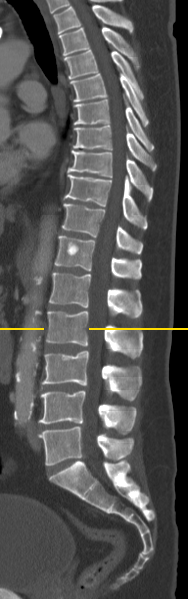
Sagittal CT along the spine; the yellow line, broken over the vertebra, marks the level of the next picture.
The line runs through the body of L2.
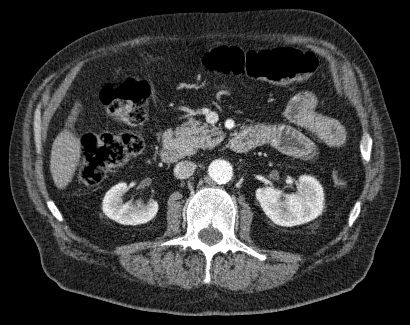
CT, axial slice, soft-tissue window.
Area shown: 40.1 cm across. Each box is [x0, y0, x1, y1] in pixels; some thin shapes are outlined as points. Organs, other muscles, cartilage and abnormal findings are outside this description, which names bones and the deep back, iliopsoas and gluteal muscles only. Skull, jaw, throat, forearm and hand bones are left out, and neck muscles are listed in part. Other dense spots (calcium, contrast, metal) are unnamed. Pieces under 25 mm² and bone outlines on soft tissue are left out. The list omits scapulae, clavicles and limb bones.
| Structure | Location |
|---|---|
| L2 vertebra | outline 204,188 218,188 228,194 234,205 234,237 258,255 265,256 259,258 240,249 218,250 209,261 209,281 206,281 207,258 203,250 189,244 167,243 186,235 189,227 187,207 193,196 |
| left 10th rib | [361, 139, 371, 160] |
| left 11th rib | [350, 202, 358, 223] |
| right 11th rib | [47, 201, 60, 220] |
| left deep back muscles | [213, 255, 291, 290] |
| right deep back muscles | [125, 250, 203, 286] |
| left psoas | [239, 199, 251, 237] |
| right psoas | [167, 194, 180, 232] |